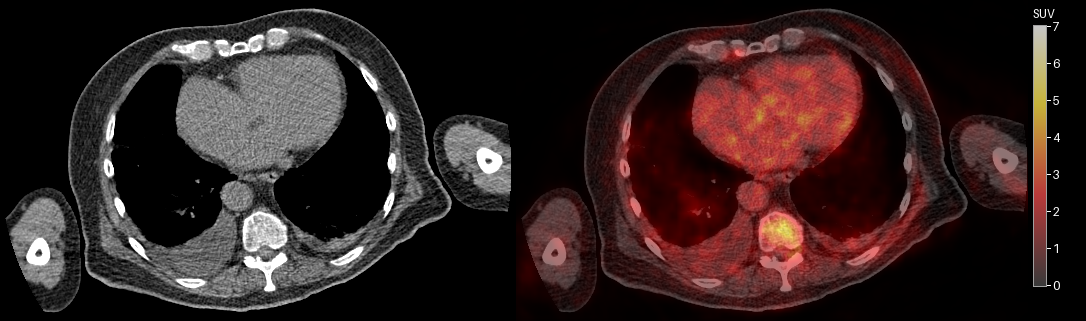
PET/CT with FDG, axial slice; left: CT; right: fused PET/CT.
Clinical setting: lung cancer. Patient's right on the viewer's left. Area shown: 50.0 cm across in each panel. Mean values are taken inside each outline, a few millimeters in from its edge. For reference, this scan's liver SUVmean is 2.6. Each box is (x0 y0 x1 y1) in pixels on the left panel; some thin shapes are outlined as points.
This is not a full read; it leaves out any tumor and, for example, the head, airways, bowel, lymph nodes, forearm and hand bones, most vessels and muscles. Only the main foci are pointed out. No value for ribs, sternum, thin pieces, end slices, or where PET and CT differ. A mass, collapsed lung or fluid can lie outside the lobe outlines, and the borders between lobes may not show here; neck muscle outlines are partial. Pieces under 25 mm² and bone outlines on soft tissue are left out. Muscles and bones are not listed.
Thoracic level.
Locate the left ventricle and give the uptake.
At (260 67 331 146); SUVmean 2.3, similar to the liver.
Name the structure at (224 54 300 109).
Right ventricle, SUVmean 1.9, below the liver.
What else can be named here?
Left lower lobe: (275 127 388 239); SUVmean 0.6, well below the liver
Left atrium: (234 124 290 164); SUVmean 2.4, similar to the liver
Right lower lobe: (112 141 234 243); SUVmean 0.9, well below the liver
Aorta: (223 182 251 210); SUVmean 2.1, below the liver
Left upper lobe: (331 54 385 140); SUVmean 0.2, well below the liver
Right atrium: (177 77 251 156); SUVmean 2.2, below the liver
Right middle lobe: (114 67 180 149); SUVmean 0.5, well below the liver
Myocardium: outline 304,56 322,57 336,68 342,80 344,98 339,120 330,135 316,146 295,150 292,145 305,141 328,115 332,101 328,74 320,67 303,67 288,80 276,100 262,108 260,115 255,107 275,77; SUVmean 2.3, similar to the liver
Focal uptake in the spine, at (253 221 277 240): peak SUV 5.3 in this picture.